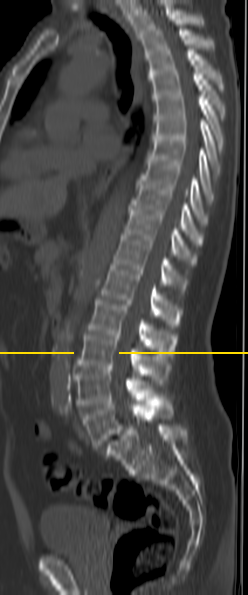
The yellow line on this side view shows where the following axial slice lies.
The line runs through the body of L3.
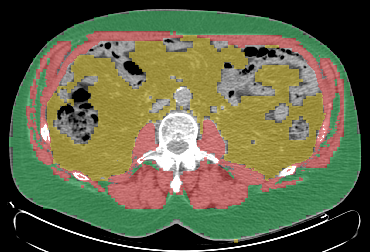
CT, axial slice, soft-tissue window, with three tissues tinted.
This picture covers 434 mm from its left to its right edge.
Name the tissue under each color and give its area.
Yellow: visceral fat, 271 cm²
Red: skeletal muscle, 181 cm²
Green: subcutaneous fat, 291 cm²